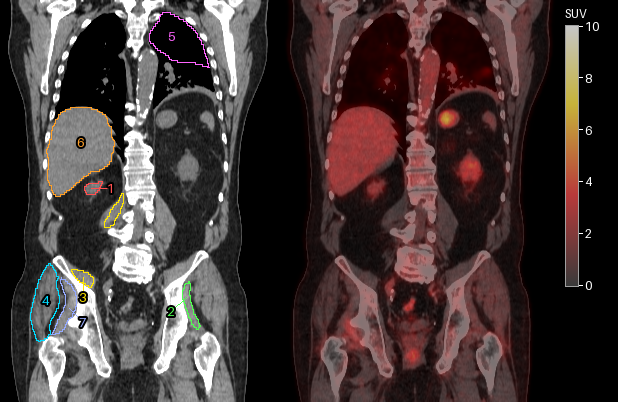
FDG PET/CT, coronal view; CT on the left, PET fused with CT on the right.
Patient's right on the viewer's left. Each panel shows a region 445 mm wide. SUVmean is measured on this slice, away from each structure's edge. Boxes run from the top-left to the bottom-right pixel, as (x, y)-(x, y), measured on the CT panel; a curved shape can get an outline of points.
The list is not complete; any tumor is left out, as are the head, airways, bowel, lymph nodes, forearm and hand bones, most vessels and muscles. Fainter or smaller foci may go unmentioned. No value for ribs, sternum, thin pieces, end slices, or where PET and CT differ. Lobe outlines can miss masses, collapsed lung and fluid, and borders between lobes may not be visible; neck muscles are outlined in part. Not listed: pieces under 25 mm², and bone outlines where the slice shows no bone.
The plane lies in the back part of the trunk.
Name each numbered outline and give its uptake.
1: right kidney
2: left gluteus minimus, SUVmean 1.1
3: right iliopsoas, SUVmean 0.5
4: right gluteus medius, SUVmean 0.7
5: left upper lobe, SUVmean 0.8
6: liver, SUVmean 2.6
7: right gluteus minimus, SUVmean 1.1
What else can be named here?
Left kidney: (177, 153)-(198, 182); SUVmean 3.3
Left lower lobe: (153, 49)-(213, 106); SUVmean 1.3
Right lower lobe: (55, 58)-(125, 148) and (118, 151)-(122, 157); SUVmean 0.9
Right upper lobe: (67, 14)-(125, 67); SUVmean 0.8
Spleen: (200, 112)-(214, 131)
Stomach: (155, 111)-(176, 127); SUVmean 4.8
Aorta: (136, 47)-(158, 122); SUVmean 2.3
Right iliac vein: (105, 279)-(110, 285)
Portal and splenic vein: (184, 130)-(189, 134)
Left gluteus medius: (193, 260)-(225, 331); SUVmean 1.0
Left psoas: (155, 195)-(172, 248); SUVmean 0.6
Left iliopsoas: (167, 260)-(189, 280); SUVmean 0.6
Left ilium, acetabulum and ischium: outline (198, 251) (204, 251) (207, 257) (198, 263) (181, 284) (181, 299) (186, 316) (186, 329) (176, 342) (174, 354) (170, 358) (167, 368) (160, 373) (156, 373) (154, 363) (162, 350) (162, 334) (168, 306) (165, 290) (168, 284) (190, 268); SUVmean 1.1
Right ilium, acetabulum and ischium: outline (55, 256) (61, 256) (70, 273) (93, 293) (101, 350) (110, 369) (108, 376) (99, 375) (88, 349) (80, 345) (78, 341) (79, 334) (68, 322) (76, 313) (78, 295) (74, 284) (52, 261); SUVmean 1.1
Sacrum: (113, 265)-(150, 283); SUVmean 1.6
Left femur: (194, 334)-(219, 392); SUVmean 0.5
Right femur: (39, 337)-(64, 397) and (71, 328)-(79, 338); SUVmean 0.5
Left humerus: (226, 0)-(242, 8)
Right humerus: (40, 0)-(50, 4)
Left scapula: outline (204, 0) (225, 0) (232, 9) (231, 17) (228, 21) (228, 29) (232, 39) (234, 58) (236, 81) (234, 94) (229, 92) (230, 72) (224, 48) (222, 28) (218, 19) (205, 8); SUVmean 0.9
Right scapula: outline (52, 0) (75, 0) (75, 6) (72, 11) (60, 18) (56, 25) (48, 61) (47, 92) (43, 94) (41, 79) (46, 69) (51, 32) (51, 14) (47, 7); SUVmean 0.9
Vertebrae (parts of 13 levels): (144, 0)-(148, 1) and (115, 0)-(134, 10) and (142, 0)-(162, 10) and (126, 11)-(148, 29) and (128, 30)-(144, 43) and (129, 42)-(141, 53) and (129, 121)-(132, 124) and (126, 132)-(139, 136) and (126, 137)-(151, 150) and (124, 153)-(152, 169) and (125, 170)-(154, 189) and (127, 191)-(153, 208) and (123, 211)-(132, 222) and (146, 211)-(153, 222) and (109, 225)-(131, 239) and (144, 232)-(152, 241) and (137, 244)-(148, 248) and (115, 248)-(150, 269); SUVmean 1.6
Right ribs: (116, 11)-(123, 17) and (81, 19)-(89, 27) and (69, 37)-(75, 45) and (62, 53)-(67, 60) and (58, 67)-(62, 74) and (55, 81)-(59, 87) and (53, 95)-(58, 103) and (49, 111)-(53, 120) and (45, 133)-(48, 141) and (43, 160)-(45, 169) and (47, 191)-(50, 199)
Left ribs: (149, 12)-(158, 18) and (186, 18)-(194, 25) and (200, 35)-(206, 41) and (207, 47)-(212, 55) and (211, 61)-(215, 69) and (213, 77)-(218, 83) and (216, 91)-(221, 99) and (218, 111)-(222, 120) and (222, 133)-(225, 143) and (224, 162)-(226, 171) and (219, 193)-(222, 201)
On PET there is increased uptake at (187, 163)-(191, 168), in or next to the left kidney (peak SUV 4.3 in this picture).